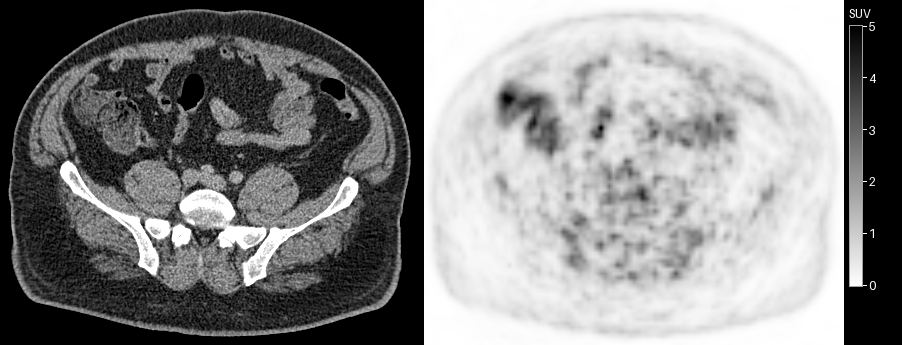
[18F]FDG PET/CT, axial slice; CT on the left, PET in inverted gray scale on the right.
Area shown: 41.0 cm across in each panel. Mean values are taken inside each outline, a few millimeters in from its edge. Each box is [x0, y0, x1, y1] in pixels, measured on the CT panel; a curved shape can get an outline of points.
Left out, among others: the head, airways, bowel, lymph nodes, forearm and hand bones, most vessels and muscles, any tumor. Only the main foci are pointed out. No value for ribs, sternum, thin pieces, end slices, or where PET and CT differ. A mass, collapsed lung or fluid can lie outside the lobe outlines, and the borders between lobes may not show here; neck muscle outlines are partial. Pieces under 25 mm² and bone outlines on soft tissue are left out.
The slice passes through the pelvis.
[{"structure": "left common iliac artery", "location": "[229, 171, 242, 183]"}, {"structure": "right common iliac artery", "location": "[200, 164, 213, 174]"}, {"structure": "left common iliac vein", "location": "[202, 175, 227, 191]", "uptake": "SUVmean 1.7"}, {"structure": "right common iliac vein", "location": "[182, 169, 199, 186]", "uptake": "SUVmean 2.1"}, {"structure": "left deep back muscles", "location": "[208, 252, 238, 290]", "uptake": "SUVmean 1.3"}, {"structure": "right deep back muscles", "location": "[163, 246, 196, 287]", "uptake": "SUVmean 1.1"}, {"structure": "left gluteus maximus", "location": "[279, 272, 318, 288]", "uptake": "SUVmean 0.5"}, {"structure": "right gluteus maximus", "location": "[92, 257, 134, 277]", "uptake": "SUVmean 0.7"}, {"structure": "left gluteus medius", "location": "[272, 200, 361, 268]", "uptake": "SUVmean 0.7"}, {"structure": "right gluteus medius", "location": "[60, 189, 136, 254]", "uptake": "SUVmean 0.7"}, {"structure": "left iliopsoas", "location": "[239, 167, 339, 225]", "uptake": "SUVmean 1.0"}, {"structure": "right iliopsoas", "location": "[85, 161, 178, 214]", "uptake": "SUVmean 1.0"}, {"structure": "left ilium", "location": "outline 346,177 353,178 358,184 350,203 283,240 268,258 265,276 246,285 242,264 259,250 272,227 290,229 324,211 339,193", "uptake": "SUVmean 1.9"}, {"structure": "right ilium", "location": "outline 68,160 98,200 115,211 139,218 142,230 158,255 156,274 138,265 140,251 137,241 122,223 72,191 60,174 60,167", "uptake": "SUVmean 1.7"}, {"structure": "sacrum", "location": "[209, 221, 265, 248] and [145, 218, 190, 239] and [186, 218, 199, 223]", "uptake": "SUVmean 1.6"}, {"structure": "vertebra", "location": "[180, 191, 234, 217] and [175, 238, 187, 245] and [220, 243, 230, 246]", "uptake": "SUVmean 2.5"}]
There is also increased uptake at [78, 93, 90, 105] (peak above SUV 5, the top of the scale), outside the named organs.